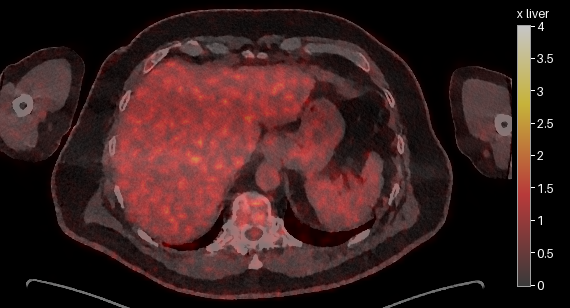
[18F]FDG PET/CT, axial view; PET fused with CT.
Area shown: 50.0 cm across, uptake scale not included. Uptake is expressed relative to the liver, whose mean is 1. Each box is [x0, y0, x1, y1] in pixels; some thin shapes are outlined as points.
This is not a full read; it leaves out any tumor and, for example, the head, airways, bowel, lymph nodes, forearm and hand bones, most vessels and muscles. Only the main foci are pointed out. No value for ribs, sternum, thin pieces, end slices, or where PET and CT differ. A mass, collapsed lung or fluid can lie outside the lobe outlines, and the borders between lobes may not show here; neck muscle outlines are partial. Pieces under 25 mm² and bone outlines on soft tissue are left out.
Lower chest and upper abdomen.
The liver is at [115, 62, 312, 242], mean uptake on this slice 1.0 times the whole liver's mean. Left lower lobe: outline 287,208 305,228 328,234 354,231 374,222 337,245 318,245 298,239 287,230 284,224. Right lower lobe: outline 219,217 221,217 220,228 208,243 197,248 181,248 184,244 197,241 208,234 215,227. Spleen [305, 154, 384, 230]: mean uptake 0.8 times the liver's. Stomach, [278, 96, 346, 174], mean uptake 0.7 times the liver's. Aorta [255, 162, 280, 190]: mean uptake 0.7 times the liver's. Inferior vena cava [232, 142, 251, 164]: mean uptake 0.8 times the liver's. Left deep back muscles [261, 249, 323, 272]: mean uptake 0.3 times the liver's. The right deep back muscles are at [180, 252, 247, 274], mean uptake 0.3 times the liver's. The left humerus is at [494, 114, 511, 134], mean uptake 0.2 times the liver's. The right humerus is at [12, 94, 33, 116], mean uptake 0.1 times the liver's. Vertebrae (parts of two levels) [224, 194, 286, 251] and [249, 257, 261, 268]: mean uptake 1.0 times the liver's. Right ribs: [144, 53, 160, 72] and [120, 90, 130, 109] and [109, 135, 114, 154] and [115, 186, 122, 206] and [204, 226, 229, 251] and [137, 229, 157, 245]. Left ribs: [357, 57, 368, 71] and [383, 89, 393, 106] and [398, 135, 404, 152] and [389, 184, 399, 203] and [276, 219, 303, 246] and [348, 229, 370, 245].